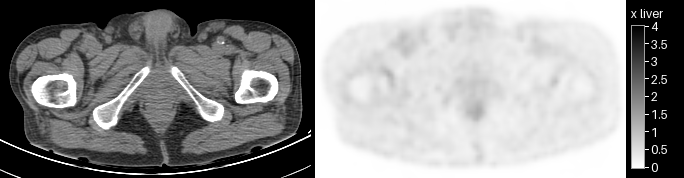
PET/CT with FDG, axial slice; left: CT; right: PET, darker meaning more uptake.
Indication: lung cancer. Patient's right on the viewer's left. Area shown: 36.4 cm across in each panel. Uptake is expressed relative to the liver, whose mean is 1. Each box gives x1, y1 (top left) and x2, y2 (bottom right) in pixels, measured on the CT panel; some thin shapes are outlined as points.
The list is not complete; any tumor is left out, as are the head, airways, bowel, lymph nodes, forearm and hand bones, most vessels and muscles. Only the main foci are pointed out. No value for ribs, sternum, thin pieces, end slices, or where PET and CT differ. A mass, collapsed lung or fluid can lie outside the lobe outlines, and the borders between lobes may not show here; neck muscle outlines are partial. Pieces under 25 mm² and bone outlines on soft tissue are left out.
Pelvis.
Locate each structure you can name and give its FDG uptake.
Left gluteus maximus, x1=184 y1=113 x2=281 y2=153, mean uptake 0.4 times the liver's. Right gluteus maximus x1=39 y1=118 x2=143 y2=153: mean uptake 0.4 times the liver's. The left iliopsoas is at x1=235 y1=58 x2=249 y2=72. The right iliopsoas is at x1=63 y1=53 x2=82 y2=75, mean uptake 0.6 times the liver's. Left inferior pubic (ischiopubic) ramus and ischium, outline 170,66 175,67 202,96 222,106 223,112 218,120 209,121 202,116 194,101 169,72, mean uptake 0.4 times the liver's. Right inferior pubic (ischiopubic) ramus and ischium outline 145,67 149,67 149,71 120,106 115,124 107,129 99,126 93,116 94,109 117,97: mean uptake 0.4 times the liver's. Left femur, x1=235 y1=70 x2=278 y2=103, mean uptake 0.3 times the liver's. Right femur x1=30 y1=73 x2=75 y2=107: mean uptake 0.4 times the liver's.